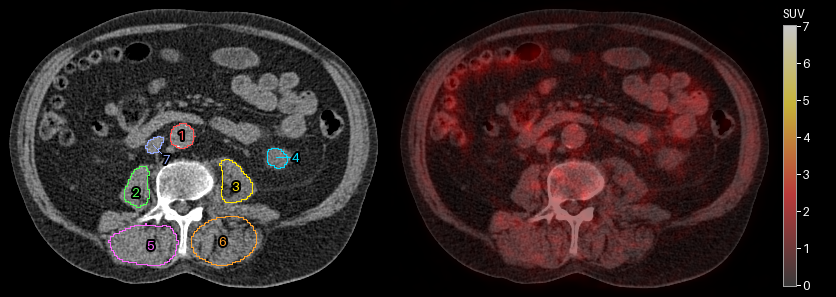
FDG PET/CT, axial slice; left: CT; right: fused PET/CT.
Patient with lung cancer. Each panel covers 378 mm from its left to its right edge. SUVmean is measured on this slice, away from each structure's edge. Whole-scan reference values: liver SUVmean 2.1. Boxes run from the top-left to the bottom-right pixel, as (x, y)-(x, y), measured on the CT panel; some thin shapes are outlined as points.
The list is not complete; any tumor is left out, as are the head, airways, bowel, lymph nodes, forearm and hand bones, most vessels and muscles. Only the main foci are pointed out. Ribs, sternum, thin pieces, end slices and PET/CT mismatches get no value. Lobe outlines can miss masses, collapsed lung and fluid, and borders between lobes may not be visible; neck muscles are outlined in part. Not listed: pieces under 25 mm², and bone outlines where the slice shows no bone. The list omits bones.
Abdomen.
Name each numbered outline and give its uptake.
1: aorta, mean SUV 1.6, below the liver
2: right psoas muscle, mean SUV 1.0
3: left psoas muscle, mean SUV 0.9
4: left kidney
5: right paraspinal muscles, mean SUV 1.0
6: left paraspinal muscles, mean SUV 0.8
7: IVC